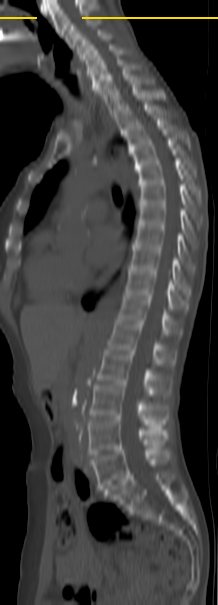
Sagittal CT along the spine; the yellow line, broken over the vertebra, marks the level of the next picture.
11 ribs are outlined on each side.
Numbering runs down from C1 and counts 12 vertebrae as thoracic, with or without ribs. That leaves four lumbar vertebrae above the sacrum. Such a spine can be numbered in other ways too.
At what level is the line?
The slice is at C2.
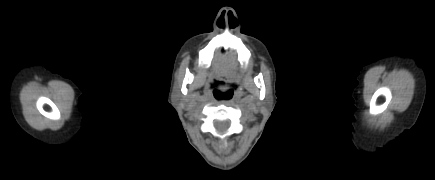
Axial CT, soft-tissue window.
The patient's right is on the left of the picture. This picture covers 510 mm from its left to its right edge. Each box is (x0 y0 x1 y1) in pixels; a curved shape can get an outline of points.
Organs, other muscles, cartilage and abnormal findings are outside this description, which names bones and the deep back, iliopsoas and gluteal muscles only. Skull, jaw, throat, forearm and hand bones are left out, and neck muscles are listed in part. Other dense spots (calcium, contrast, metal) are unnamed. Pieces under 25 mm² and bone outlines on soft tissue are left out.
Structures:
C2 vertebra: (202 106 241 137)
Left humerus: (370 87 391 114)
Right humerus: (36 96 59 119)